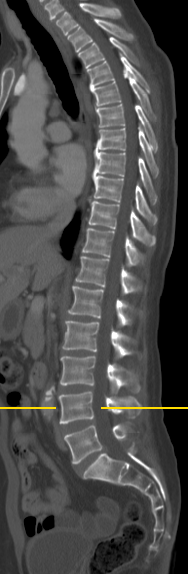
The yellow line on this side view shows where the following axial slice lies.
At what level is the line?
The line crosses the L4 vertebral body.
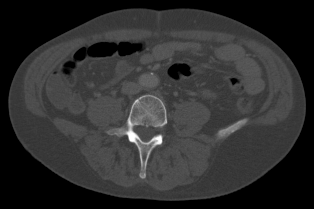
CT, axial slice, bone window.
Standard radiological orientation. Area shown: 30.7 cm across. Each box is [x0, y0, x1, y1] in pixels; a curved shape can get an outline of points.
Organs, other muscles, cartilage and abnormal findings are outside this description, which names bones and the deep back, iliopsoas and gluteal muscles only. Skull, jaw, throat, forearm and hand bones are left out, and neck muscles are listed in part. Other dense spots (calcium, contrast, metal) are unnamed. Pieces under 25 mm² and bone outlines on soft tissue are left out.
[{"structure": "L4 vertebra", "location": "outline 143,95 161,99 167,122 162,126 135,125 132,128 144,142 158,135 162,138 161,143 148,153 145,176 140,177 139,147 126,134 109,134 107,131 123,127 132,103"}, {"structure": "left ilium", "location": "[217, 119, 245, 137]"}, {"structure": "left deep back muscles", "location": "[151, 142, 208, 188]"}, {"structure": "right deep back muscles", "location": "[83, 138, 138, 183]"}, {"structure": "left psoas", "location": "[174, 101, 207, 131]"}, {"structure": "right psoas", "location": "[88, 96, 124, 125]"}]